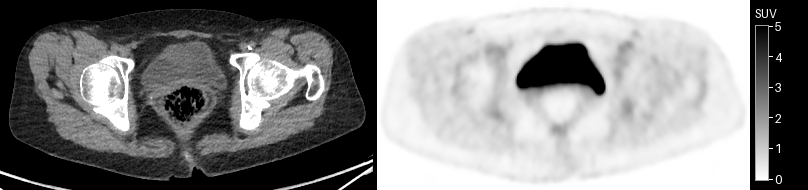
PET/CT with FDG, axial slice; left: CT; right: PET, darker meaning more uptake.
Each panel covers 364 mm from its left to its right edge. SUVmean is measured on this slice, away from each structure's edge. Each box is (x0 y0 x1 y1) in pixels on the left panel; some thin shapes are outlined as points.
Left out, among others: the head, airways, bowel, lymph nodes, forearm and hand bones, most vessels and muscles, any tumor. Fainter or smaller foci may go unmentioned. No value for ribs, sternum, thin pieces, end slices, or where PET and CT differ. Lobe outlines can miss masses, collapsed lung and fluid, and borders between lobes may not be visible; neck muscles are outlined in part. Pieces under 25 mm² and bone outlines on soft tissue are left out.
Pelvic level.
| Structure | Location | Uptake |
|---|---|---|
| urinary bladder | (142 42 225 88) | peak over SUV 5, where the scale ends |
| left external iliac or femoral artery | (248 41 255 49) | - |
| right external iliac or femoral artery | (111 44 119 51) | - |
| left external iliac or femoral vein | (240 43 247 51) | - |
| right external iliac or femoral vein | (119 47 129 55) | - |
| left gluteus maximus | outline 311,103 320,106 318,117 308,126 278,141 213,154 203,148 209,138 254,134 291,110 | SUVmean about 0.7 |
| right gluteus maximus | outline 47,100 64,104 117,138 161,142 167,147 167,152 161,157 143,157 96,149 72,140 51,122 46,109 | SUVmean about 0.7 |
| right gluteus medius | (29 43 57 96) | SUVmean about 0.8 |
| right gluteus minimus | (56 61 67 88) | - |
| left iliopsoas | (260 36 283 56) | SUVmean about 0.7 |
| right iliopsoas | (77 35 109 56) | SUVmean about 0.7 |
| left acetabulum and ischium | (230 53 268 129) | SUVmean about 1.4 |
| right acetabulum and ischium | (94 56 133 130) | SUVmean about 1.3 |
| left femur | (248 60 323 100) | SUVmean about 0.8 |
| right femur | (80 63 119 105) | SUVmean about 0.5 |